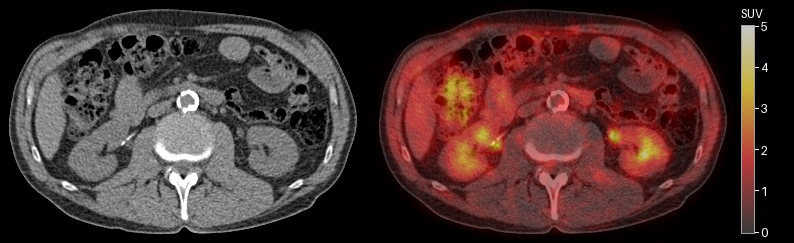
FDG PET/CT, axial slice; left: CT; right: fused PET/CT.
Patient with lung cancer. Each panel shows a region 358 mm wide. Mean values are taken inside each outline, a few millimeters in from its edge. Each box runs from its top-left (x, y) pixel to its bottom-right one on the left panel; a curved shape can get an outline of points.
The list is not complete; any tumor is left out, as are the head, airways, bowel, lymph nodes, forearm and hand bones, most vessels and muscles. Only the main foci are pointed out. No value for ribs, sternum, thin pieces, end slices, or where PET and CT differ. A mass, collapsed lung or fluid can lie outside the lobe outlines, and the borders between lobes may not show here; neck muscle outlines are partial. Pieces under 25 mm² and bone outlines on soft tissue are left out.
Abdominal level.
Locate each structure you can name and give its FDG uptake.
The left kidney is at (247, 125) to (297, 175), mean SUV 2.3. The right kidney is at (69, 124) to (125, 180), mean SUV 2.4. Liver (35, 73) to (65, 158): mean SUV 1.6. Aorta (177, 90) to (197, 109): mean SUV 1.3. IVC at (147, 101) to (170, 117). Left paraspinal muscles, (191, 182) to (267, 223), mean SUV 0.7. The right paraspinal muscles are at (98, 182) to (177, 223), mean SUV 0.6. Left psoas muscle, (211, 124) to (233, 171), mean SUV 0.8. The right psoas muscle is at (131, 128) to (153, 171), mean SUV 0.8. Vertebra, (157, 145) to (199, 160) and outline (171, 173) (176, 173) (183, 181) (186, 176) (194, 173) (196, 175) (196, 181) (186, 193) (185, 218) (181, 215) (181, 201) (177, 187) (169, 180), mean SUV 1.1. Right ribs at (32, 145) to (39, 160) and (63, 181) to (74, 189). The left ribs are at (324, 145) to (331, 161) and (291, 179) to (302, 187).
On PET there is increased uptake at (272, 151) to (276, 157), in or next to the left kidney (SUV up to 4.5 here).